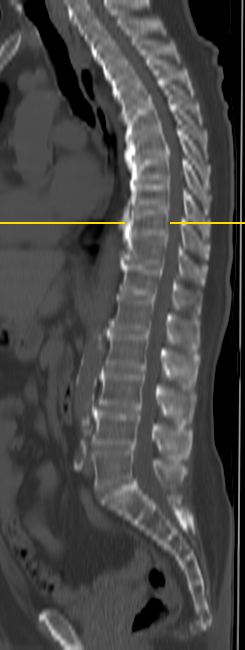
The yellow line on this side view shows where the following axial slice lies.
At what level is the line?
The slice is at T10.
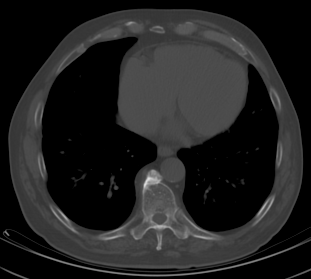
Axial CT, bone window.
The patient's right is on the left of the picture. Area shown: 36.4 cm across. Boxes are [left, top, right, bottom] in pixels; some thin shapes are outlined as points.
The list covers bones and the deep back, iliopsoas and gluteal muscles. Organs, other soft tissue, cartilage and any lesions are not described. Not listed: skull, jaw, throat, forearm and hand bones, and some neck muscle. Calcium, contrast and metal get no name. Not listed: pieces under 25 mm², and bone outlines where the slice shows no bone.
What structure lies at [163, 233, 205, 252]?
Left deep back muscles.
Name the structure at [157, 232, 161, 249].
Part of T9.
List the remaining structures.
Sternum: [152, 26, 162, 32]
T10 vertebra: [131, 183, 186, 238]
Right 9th rib: [50, 206, 77, 233]
Left 10th rib: outline 180,210 195,226 218,236 215,239 210,239 191,235 187,226 177,217
Left 7th rib: [270, 89, 280, 111]
Right 10th rib: [100, 224, 127, 240]
Left 6th rib: [240, 50, 254, 61]
Right 6th rib: [56, 50, 79, 72]
Right 8th rib: [38, 155, 45, 178]
Left 9th rib: [253, 196, 274, 225]
Right deep back muscles: [112, 234, 155, 250]
Left 8th rib: [276, 143, 281, 166]
Right 7th rib: [35, 104, 42, 126]